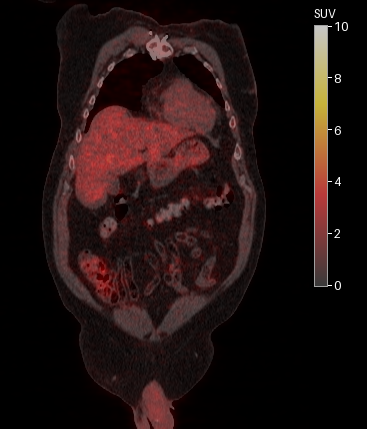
FDG PET/CT, coronal slice; PET fused with CT.
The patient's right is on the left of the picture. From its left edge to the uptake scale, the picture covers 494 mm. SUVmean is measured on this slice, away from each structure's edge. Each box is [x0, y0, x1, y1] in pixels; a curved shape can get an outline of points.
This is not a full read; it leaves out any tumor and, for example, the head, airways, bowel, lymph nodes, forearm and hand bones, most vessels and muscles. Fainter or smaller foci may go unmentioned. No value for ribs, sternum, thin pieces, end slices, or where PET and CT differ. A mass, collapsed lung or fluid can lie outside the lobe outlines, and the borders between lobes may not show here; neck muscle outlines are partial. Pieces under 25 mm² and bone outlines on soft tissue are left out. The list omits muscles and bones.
The plane lies in the front part of the trunk.
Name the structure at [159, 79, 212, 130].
Right ventricle, SUVmean 1.4.
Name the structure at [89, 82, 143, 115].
Right middle lobe, SUVmean 0.5.
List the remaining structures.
Right lower lobe: [85, 116, 92, 130]
Left upper lobe: outline 181,56 192,56 207,69 219,90 223,106 217,102 214,96 180,70 173,58 180,58; SUVmean 0.4
Stomach: [146, 139, 208, 186] and [138, 169, 141, 175]; SUVmean 1.7
Liver: [75, 107, 192, 209]; SUVmean 2.4
Gallbladder: [107, 178, 118, 194]; SUVmean 1.0
Myocardium: [202, 101, 215, 121]
Right upper lobe: [103, 54, 161, 83]; SUVmean 0.5
Portal and splenic vein: [140, 146, 143, 149]